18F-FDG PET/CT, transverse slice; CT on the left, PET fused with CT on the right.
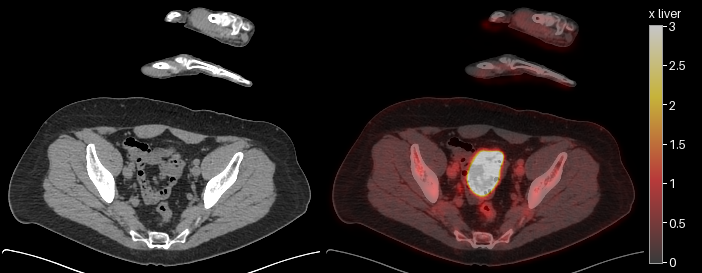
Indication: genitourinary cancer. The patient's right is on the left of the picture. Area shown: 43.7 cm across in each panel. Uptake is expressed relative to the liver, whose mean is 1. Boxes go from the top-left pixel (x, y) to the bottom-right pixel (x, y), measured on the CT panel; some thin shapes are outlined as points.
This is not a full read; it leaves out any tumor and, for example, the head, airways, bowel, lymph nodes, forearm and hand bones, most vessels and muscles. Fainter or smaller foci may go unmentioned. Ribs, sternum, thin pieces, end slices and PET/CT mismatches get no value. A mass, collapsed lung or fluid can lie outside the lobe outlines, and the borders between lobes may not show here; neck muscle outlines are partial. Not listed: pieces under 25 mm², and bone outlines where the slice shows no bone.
The slice passes through the pelvis.
On this slice:
Left iliac artery: (193, 159) to (198, 164)
Right iliac artery: (128, 163) to (134, 169)
Left iliac vein: (192, 166) to (199, 175)
Right iliac vein: (123, 167) to (131, 177)
Left gluteus maximus: outline (266, 200) (269, 206) (258, 218) (196, 245) (188, 245) (187, 240) (208, 224) (221, 218) (235, 216) (242, 210); mean uptake 0.2 times the liver's
Right gluteus maximus: outline (49, 184) (63, 195) (113, 221) (128, 235) (130, 243) (121, 243) (103, 232) (61, 214) (47, 199) (46, 188); mean uptake 0.2 times the liver's
Left gluteus medius: (215, 154) to (271, 215); mean uptake 0.3 times the liver's
Right gluteus medius: outline (57, 142) (66, 145) (68, 163) (74, 178) (86, 194) (99, 204) (99, 207) (63, 192) (50, 183) (50, 149) (52, 144); mean uptake 0.3 times the liver's
Left gluteus minimus: outline (249, 153) (254, 153) (256, 157) (246, 181) (235, 192) (222, 197) (223, 193) (236, 181) (244, 156); mean uptake 0.3 times the liver's
Right gluteus minimus: outline (74, 142) (81, 145) (84, 169) (96, 189) (96, 194) (80, 181) (73, 169) (71, 147); mean uptake 0.3 times the liver's
Left iliopsoas: (200, 141) to (242, 177); mean uptake 0.3 times the liver's
Right iliopsoas: (83, 132) to (122, 173); mean uptake 0.3 times the liver's
Left ilium: outline (238, 152) (243, 154) (235, 181) (212, 206) (205, 209) (204, 194) (208, 182) (224, 171) (234, 154); mean uptake 0.7 times the liver's
Right ilium: (86, 144) to (114, 203); mean uptake 0.7 times the liver's
Sacrum: (129, 228) to (188, 248); mean uptake 0.5 times the liver's
Further areas of uptake in the abdomen or pelvis: (143, 151) to (179, 195); peak above 3 times the liver's mean, the top of the scale.